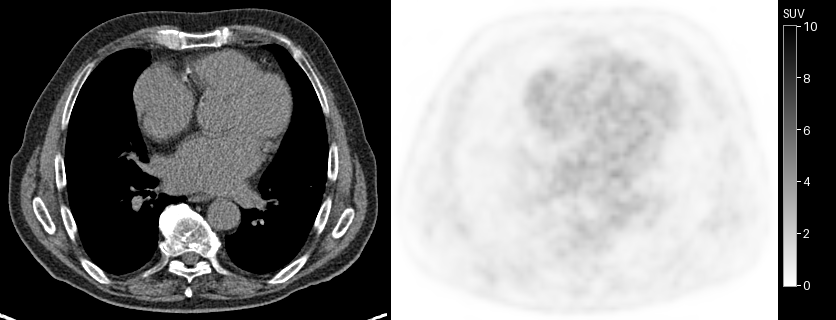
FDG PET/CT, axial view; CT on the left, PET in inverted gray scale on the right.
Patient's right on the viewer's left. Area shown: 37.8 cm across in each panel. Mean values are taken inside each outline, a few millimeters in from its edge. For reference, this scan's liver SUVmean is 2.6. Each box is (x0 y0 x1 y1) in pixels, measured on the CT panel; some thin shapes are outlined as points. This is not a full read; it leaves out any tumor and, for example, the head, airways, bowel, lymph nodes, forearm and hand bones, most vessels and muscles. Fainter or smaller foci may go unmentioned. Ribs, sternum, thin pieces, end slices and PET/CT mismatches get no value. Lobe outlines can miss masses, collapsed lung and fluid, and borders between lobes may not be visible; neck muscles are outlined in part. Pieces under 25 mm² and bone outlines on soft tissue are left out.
The slice passes through the chest.
| Structure | Location | Uptake |
|---|---|---|
| left lower lobe | (226 175 324 273) | SUVmean 0.7, well below the liver |
| right lower lobe | (69 177 184 274) | SUVmean 0.8, well below the liver |
| right middle lobe | (64 49 150 190) | SUVmean 0.6, well below the liver |
| left upper lobe | (261 44 327 183) | SUVmean 0.5, well below the liver |
| myocardium | outline 261,71 284,78 293,95 293,114 287,131 276,147 265,153 258,149 268,139 282,114 282,95 274,84 263,83 239,110 223,103 243,81 | SUVmean 1.6, below the liver |
| left atrium | (166 132 257 193) | SUVmean 2.2, below the liver |
| right atrium | (134 66 193 139) | SUVmean 2.2, below the liver |
| left ventricle | (220 84 281 148) | SUVmean 2.1, below the liver |
| right ventricle | (186 51 260 99) | SUVmean 1.9, below the liver |
| aorta | (208 200 240 230) and (195 104 216 128) | SUVmean 2.0, below the liver |
| left deep back muscles | (195 277 248 294) | SUVmean 0.8 |
| right deep back muscles | (135 275 182 296) | SUVmean 0.7 |
| left scapula | (333 209 353 237) | SUVmean 1.0 |
| right scapula | (33 197 54 233) | SUVmean 0.8 |
| sternum | (177 31 219 47) | - |
| vertebrae (parts of three levels) | (161 205 214 256) and (172 261 182 264) and (169 265 210 280) and (186 288 191 296) | SUVmean 1.6 |
| right ribs | outline 86,67 90,70 77,92 68,122 61,127 69,95 and (55 155 65 190) and (61 208 76 240) and (161 244 168 261) and (83 260 110 282) | - |
| left ribs | outline 302,60 307,61 321,86 328,113 323,111 311,80 298,63 and (328 146 337 180) and (314 200 330 233) and (210 253 225 273) and outline 303,257 305,257 305,260 301,267 287,279 273,284 268,282 278,272 | - |